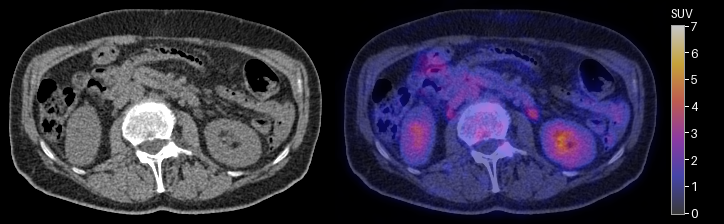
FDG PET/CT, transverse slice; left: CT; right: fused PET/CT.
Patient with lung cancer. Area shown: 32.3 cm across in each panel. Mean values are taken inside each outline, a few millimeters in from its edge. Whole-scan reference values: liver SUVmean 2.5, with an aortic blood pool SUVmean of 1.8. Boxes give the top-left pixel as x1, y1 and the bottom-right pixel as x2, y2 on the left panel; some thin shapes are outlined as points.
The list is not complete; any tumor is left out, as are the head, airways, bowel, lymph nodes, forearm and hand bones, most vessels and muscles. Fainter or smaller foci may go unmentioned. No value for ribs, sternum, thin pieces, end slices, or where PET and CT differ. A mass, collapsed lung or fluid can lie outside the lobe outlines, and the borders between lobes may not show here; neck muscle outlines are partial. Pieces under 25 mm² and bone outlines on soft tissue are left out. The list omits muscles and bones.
Abdominal level.
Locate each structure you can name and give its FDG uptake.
Outlined structures:
- Left kidney: x1=204 y1=118 x2=260 y2=167; SUVmean 2.5, similar to the liver
- Right kidney: x1=65 y1=106 x2=101 y2=164; SUVmean 2.4, similar to the liver
- Aorta: x1=128 y1=83 x2=144 y2=97
- Inferior vena cava: x1=114 y1=92 x2=129 y2=107
Increased uptake in or close to the left kidney lies at x1=223 y1=133 x2=231 y2=149; peak SUV 4.8 in this picture.